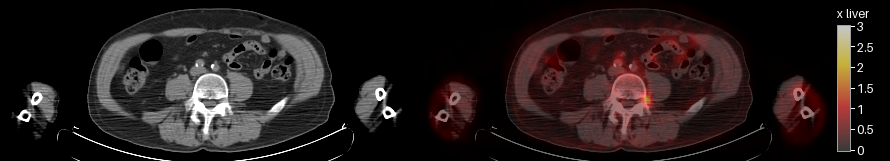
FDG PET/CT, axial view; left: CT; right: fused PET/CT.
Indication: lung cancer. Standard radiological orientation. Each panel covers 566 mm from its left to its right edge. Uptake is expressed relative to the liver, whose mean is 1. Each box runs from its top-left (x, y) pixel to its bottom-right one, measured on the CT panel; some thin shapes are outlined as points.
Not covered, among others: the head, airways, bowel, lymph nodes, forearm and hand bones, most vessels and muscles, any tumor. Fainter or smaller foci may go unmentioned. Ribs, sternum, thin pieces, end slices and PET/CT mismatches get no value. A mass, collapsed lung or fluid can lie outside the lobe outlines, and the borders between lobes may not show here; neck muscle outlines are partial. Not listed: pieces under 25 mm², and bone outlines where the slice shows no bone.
Level of the iliac crests.
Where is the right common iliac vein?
At (190, 67) to (199, 75).
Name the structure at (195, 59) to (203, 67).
Right common iliac artery.
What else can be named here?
Left common iliac vein: (200, 68) to (205, 72)
Left psoas: (228, 73) to (251, 101); mean uptake 0.2 times the liver's
Left ilium: (270, 99) to (285, 112)
Right psoas: (167, 75) to (191, 99); mean uptake 0.3 times the liver's
Left common iliac artery: (211, 63) to (219, 71)
Left deep back muscles: (212, 114) to (259, 144); mean uptake 0.3 times the liver's
Right deep back muscles: (160, 112) to (202, 145); mean uptake 0.2 times the liver's
Vertebrae (parts of two levels): (185, 74) to (229, 133) and (223, 106) to (231, 115) and (191, 111) to (194, 118); mean uptake 0.5 times the liver's